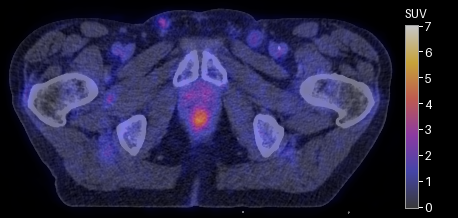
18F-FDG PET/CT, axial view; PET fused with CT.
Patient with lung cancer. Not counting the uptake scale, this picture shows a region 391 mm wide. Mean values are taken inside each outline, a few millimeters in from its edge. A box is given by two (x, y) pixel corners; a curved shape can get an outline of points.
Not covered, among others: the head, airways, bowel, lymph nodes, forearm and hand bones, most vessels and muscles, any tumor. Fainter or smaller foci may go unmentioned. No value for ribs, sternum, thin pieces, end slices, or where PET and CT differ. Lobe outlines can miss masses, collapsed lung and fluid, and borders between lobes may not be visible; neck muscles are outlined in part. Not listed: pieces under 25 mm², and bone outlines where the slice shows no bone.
The slice passes through the pelvis.
Outlined structures:
- Left femoral artery: (279, 44)-(287, 52)
- Right femoral artery: (112, 42)-(121, 54)
- Left femoral vein: (269, 45)-(278, 54)
- Left gluteus maximus: (219, 130)-(353, 189); mean SUV 0.6
- Right gluteus maximus: (48, 130)-(176, 188); mean SUV 0.6
- Left iliopsoas muscle: (297, 44)-(327, 69); mean SUV 0.9
- Right iliopsoas muscle: (76, 47)-(102, 72); mean SUV 0.7
- Left ischium: (253, 113)-(282, 157); mean SUV 1.2
- Left pelvic bone: (202, 47)-(227, 86); mean SUV 1.3
- Right ischium: (117, 115)-(145, 155); mean SUV 1.1
- Right pubis: (173, 48)-(198, 87); mean SUV 1.2
- Left femur: (299, 73)-(373, 128); mean SUV 0.6
- Right femur: (28, 73)-(98, 127); mean SUV 0.6
Further areas of uptake in the abdomen or pelvis: (195, 113)-(205, 124); SUV up to 4.8 here.